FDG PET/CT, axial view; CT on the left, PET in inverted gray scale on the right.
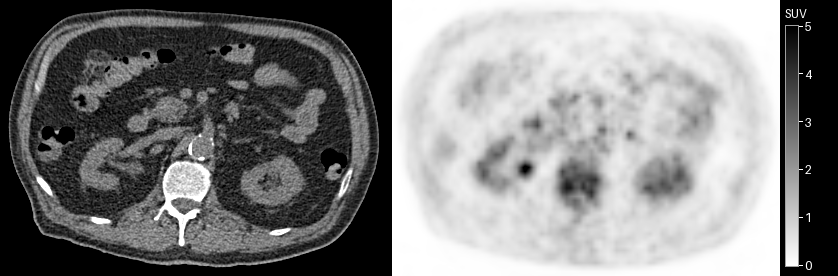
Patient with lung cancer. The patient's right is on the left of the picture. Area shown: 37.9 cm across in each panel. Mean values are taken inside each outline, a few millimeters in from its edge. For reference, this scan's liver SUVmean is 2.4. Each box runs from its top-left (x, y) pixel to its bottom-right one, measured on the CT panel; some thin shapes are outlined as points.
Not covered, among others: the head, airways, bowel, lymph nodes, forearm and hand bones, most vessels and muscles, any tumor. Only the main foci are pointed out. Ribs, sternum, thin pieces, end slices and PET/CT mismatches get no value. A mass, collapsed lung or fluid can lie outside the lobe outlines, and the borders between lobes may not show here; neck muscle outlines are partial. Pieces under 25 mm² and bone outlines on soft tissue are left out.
Abdominal level.
[{"structure": "left adrenal gland", "location": "(233, 139) to (243, 142)"}, {"structure": "left kidney", "location": "(241, 154) to (303, 204)", "uptake": "SUVmean about 2.4, similar to the liver"}, {"structure": "right kidney", "location": "(79, 137) to (123, 189)", "uptake": "SUVmean about 2.4, similar to the liver"}, {"structure": "pancreas", "location": "(150, 96) to (188, 122)", "uptake": "SUVmean about 1.6, below the liver"}, {"structure": "aorta", "location": "(189, 134) to (214, 159)", "uptake": "SUVmean about 1.7, below the liver"}, {"structure": "inferior vena cava", "location": "(155, 126) to (179, 139)"}, {"structure": "left deep back muscles", "location": "(187, 219) to (263, 252)", "uptake": "SUVmean about 0.7"}, {"structure": "right deep back muscles", "location": "(103, 216) to (175, 247)", "uptake": "SUVmean about 0.8"}, {"structure": "left psoas", "location": "(210, 194) to (214, 202)"}, {"structure": "right psoas", "location": "(152, 187) to (159, 198)"}, {"structure": "vertebra", "location": "(155, 162) to (209, 246)", "uptake": "SUVmean about 3.4"}, {"structure": "right ribs", "location": "(36, 176) to (51, 195) and (90, 217) to (109, 222)"}, {"structure": "left ribs", "location": "(340, 168) to (352, 195) and (270, 228) to (289, 233)"}]
There is increased uptake at (129, 164) to (138, 173) (peak over SUV 5, where the scale ends).